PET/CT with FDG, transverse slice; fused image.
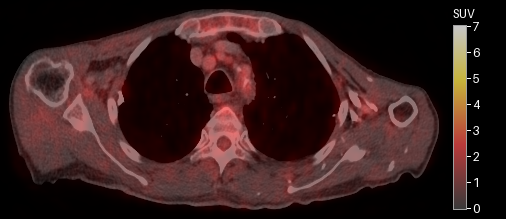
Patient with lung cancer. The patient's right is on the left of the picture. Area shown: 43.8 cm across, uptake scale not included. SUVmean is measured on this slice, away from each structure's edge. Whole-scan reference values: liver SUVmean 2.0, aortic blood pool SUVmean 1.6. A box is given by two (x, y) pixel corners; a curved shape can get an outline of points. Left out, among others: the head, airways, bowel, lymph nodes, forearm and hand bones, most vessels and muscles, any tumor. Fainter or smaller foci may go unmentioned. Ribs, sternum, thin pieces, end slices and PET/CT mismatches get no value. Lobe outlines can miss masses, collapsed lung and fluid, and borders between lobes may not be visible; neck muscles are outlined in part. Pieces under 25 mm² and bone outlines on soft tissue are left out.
The slice passes through the chest.
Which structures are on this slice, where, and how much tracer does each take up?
[{"structure": "left upper lobe", "location": "(243, 37)-(338, 159) and (231, 35)-(239, 40)", "uptake": "SUVmean 0.5, well below the liver"}, {"structure": "right upper lobe", "location": "(119, 38)-(210, 160)", "uptake": "SUVmean 0.4, well below the liver"}, {"structure": "left deep back muscles", "location": "(225, 161)-(255, 185)", "uptake": "SUVmean 0.8"}, {"structure": "right deep back muscles", "location": "(185, 158)-(216, 185)", "uptake": "SUVmean 1.0"}, {"structure": "left humerus", "location": "(388, 95)-(417, 127)", "uptake": "SUVmean 0.7"}, {"structure": "right humerus", "location": "(25, 57)-(73, 108)", "uptake": "SUVmean 0.5"}, {"structure": "left scapula", "location": "outline (354, 144) (365, 150) (361, 157) (342, 161) (323, 178) (307, 187) (291, 192) (288, 190) (290, 185) (300, 187) (319, 178) (329, 171)"}, {"structure": "right scapula", "location": "outline (79, 94) (101, 144) (125, 168) (143, 177) (145, 183) (112, 159) (91, 132) (77, 129) (64, 117) (65, 108)", "uptake": "SUVmean 1.2"}, {"structure": "sternum", "location": "(195, 13)-(267, 35)"}, {"structure": "vertebrae (parts of two levels)", "location": "(206, 108)-(241, 128) and outline (211, 131) (238, 132) (238, 144) (250, 154) (253, 162) (234, 156) (220, 170) (219, 161) (213, 156) (192, 160) (192, 155) (208, 144)", "uptake": "SUVmean 1.5"}, {"structure": "right ribs", "location": "(128, 40)-(148, 65) and (108, 100)-(117, 124) and (195, 130)-(207, 149) and (120, 143)-(141, 162)"}, {"structure": "left ribs", "location": "(305, 37)-(330, 74) and (339, 101)-(345, 125) and (241, 131)-(254, 150) and (314, 141)-(333, 164)"}]